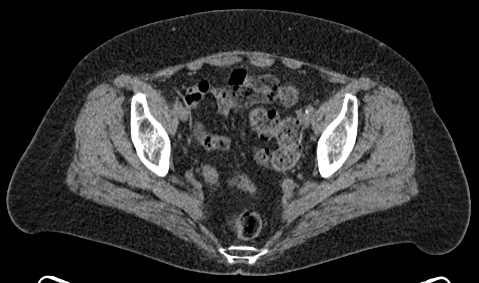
Axial CT, soft-tissue window.
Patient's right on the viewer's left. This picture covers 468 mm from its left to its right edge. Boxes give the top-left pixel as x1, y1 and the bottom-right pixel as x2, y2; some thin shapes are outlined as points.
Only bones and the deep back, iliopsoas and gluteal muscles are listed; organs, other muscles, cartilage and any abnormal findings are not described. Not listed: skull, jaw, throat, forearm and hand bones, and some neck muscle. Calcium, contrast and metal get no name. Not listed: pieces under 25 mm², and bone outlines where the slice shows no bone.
The slice passes through the pelvis.
[{"structure": "left ilium", "location": "x1=317 y1=94 x2=356 y2=176"}, {"structure": "right ilium", "location": "x1=131 y1=94 x2=170 y2=176"}, {"structure": "sacrum", "location": "x1=220 y1=246 x2=265 y2=262"}, {"structure": "left gluteus maximus", "location": "outline 405,174 413,190 404,201 359,213 294,247 283,244 294,226 337,197"}, {"structure": "right gluteus maximus", "location": "outline 78,163 103,182 179,212 208,240 211,252 202,252 190,242 130,211 82,195 71,182 72,168"}, {"structure": "left gluteus medius", "location": "x1=340 y1=100 x2=408 y2=187"}, {"structure": "right gluteus medius", "location": "x1=77 y1=100 x2=122 y2=178"}, {"structure": "left gluteus minimus", "location": "x1=345 y1=97 x2=379 y2=168"}, {"structure": "right gluteus minimus", "location": "x1=106 y1=96 x2=141 y2=167"}, {"structure": "left iliopsoas", "location": "outline 352,80 359,80 361,88 345,95 335,118 322,130 314,130 312,111 332,92"}, {"structure": "right iliopsoas", "location": "x1=129 y1=82 x2=176 y2=131"}]